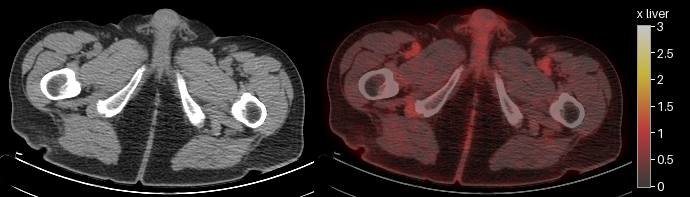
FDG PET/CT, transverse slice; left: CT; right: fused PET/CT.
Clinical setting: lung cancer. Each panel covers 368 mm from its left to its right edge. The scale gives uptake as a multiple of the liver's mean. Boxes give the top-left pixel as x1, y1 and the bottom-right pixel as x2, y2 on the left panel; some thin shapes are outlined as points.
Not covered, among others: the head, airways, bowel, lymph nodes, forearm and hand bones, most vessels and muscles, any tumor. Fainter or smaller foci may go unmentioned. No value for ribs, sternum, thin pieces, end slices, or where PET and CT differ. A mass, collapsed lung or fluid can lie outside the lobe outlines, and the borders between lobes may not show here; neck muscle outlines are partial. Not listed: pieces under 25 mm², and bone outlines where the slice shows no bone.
Pelvis.
[{"structure": "left gluteus maximus", "location": "x1=174 y1=137 x2=253 y2=169", "uptake": "about 0.3 x liver"}, {"structure": "right gluteus maximus", "location": "x1=57 y1=114 x2=118 y2=161", "uptake": "about 0.4 x liver"}, {"structure": "left ischiopubic ramus and ischium", "location": "outline 178,75 187,93 203,114 201,122 197,124 191,122 184,109 177,84", "uptake": "about 0.3 x liver"}, {"structure": "right ischiopubic ramus and ischium", "location": "outline 142,67 139,81 121,109 111,116 99,112 99,101 111,97 125,87", "uptake": "about 0.3 x liver"}, {"structure": "left femur", "location": "x1=232 y1=93 x2=266 y2=127", "uptake": "about 0.2 x liver"}, {"structure": "right femur", "location": "x1=40 y1=68 x2=79 y2=99", "uptake": "about 0.2 x liver"}]